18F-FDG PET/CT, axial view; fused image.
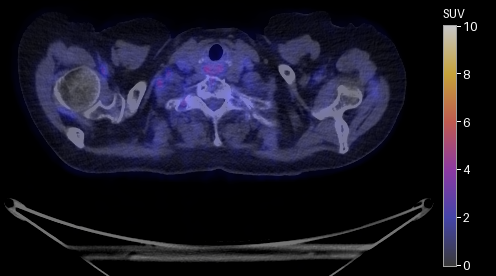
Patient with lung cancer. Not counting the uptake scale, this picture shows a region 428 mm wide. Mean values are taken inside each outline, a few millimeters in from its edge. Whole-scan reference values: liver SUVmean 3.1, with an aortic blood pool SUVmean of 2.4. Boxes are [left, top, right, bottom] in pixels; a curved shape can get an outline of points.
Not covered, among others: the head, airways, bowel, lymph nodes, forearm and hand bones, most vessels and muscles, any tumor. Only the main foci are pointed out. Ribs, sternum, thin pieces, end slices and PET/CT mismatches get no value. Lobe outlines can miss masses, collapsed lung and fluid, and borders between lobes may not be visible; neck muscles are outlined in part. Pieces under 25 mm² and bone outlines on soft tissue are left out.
Level of the thoracic inlet.
Anatomy and uptake:
- Left lobe of the thyroid: [229, 56, 242, 72]
- Right lobe of the thyroid: [191, 53, 199, 70]
- Left paraspinal muscles: [221, 118, 247, 144]; mean SUV 0.8
- Right paraspinal muscles: [178, 114, 206, 142]; mean SUV 1.1
- Left clavicle: [279, 65, 294, 84]
- Right clavicle: [124, 83, 144, 115]; mean SUV 0.5
- Right humerus: [54, 67, 100, 112]; mean SUV 0.3
- Left scapula: outline 340,85 356,88 362,94 360,103 342,114 348,127 347,149 343,152 332,120 320,119 312,113 314,109 331,103; mean SUV 0.6
- Right scapula: [82, 95, 124, 121] and [65, 127, 83, 146]; mean SUV 0.7
- Vertebrae (parts of two levels): [196, 76, 230, 96] and outline 229,93 236,99 247,101 250,108 228,109 215,123 199,107 175,108 180,99 199,97 214,112 222,107 224,96 and [214, 136, 220, 145]; mean SUV 1.7
- Right rib: [166, 99, 180, 107]
- Left ribs: [241, 94, 269, 108] and [251, 109, 269, 123]